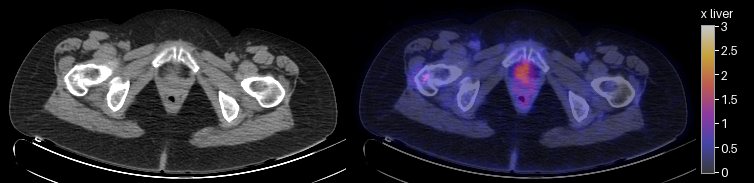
18F-FDG PET/CT, transverse slice; left: CT; right: fused PET/CT.
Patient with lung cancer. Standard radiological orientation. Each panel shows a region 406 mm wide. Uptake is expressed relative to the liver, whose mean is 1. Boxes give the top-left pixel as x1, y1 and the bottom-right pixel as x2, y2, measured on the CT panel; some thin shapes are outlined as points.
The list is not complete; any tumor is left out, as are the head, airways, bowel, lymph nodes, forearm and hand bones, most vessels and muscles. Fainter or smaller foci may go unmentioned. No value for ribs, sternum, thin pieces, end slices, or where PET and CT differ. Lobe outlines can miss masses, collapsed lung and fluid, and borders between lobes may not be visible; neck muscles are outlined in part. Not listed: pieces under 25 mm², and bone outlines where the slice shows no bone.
The slice passes through the pelvis.
The right femoral artery is at x1=119 y1=41 x2=124 y2=47. Left gluteus maximus x1=193 y1=108 x2=290 y2=147: mean uptake 0.2 times the liver's. Right gluteus maximus, x1=51 y1=93 x2=140 y2=137, mean uptake 0.3 times the liver's. Left iliopsoas: x1=240 y1=62 x2=256 y2=74. Right iliopsoas x1=95 y1=44 x2=115 y2=60: mean uptake 0.3 times the liver's. Left ischium, x1=219 y1=92 x2=238 y2=121, mean uptake 0.4 times the liver's. Left pubic bone at x1=178 y1=49 x2=198 y2=71. The right ischium is at x1=107 y1=82 x2=128 y2=110, mean uptake 0.4 times the liver's. The right pubic bone is at x1=152 y1=48 x2=175 y2=67. The left femur is at x1=242 y1=77 x2=284 y2=107, mean uptake 0.2 times the liver's. Right femur, x1=65 y1=63 x2=111 y2=95, mean uptake 0.5 times the liver's.